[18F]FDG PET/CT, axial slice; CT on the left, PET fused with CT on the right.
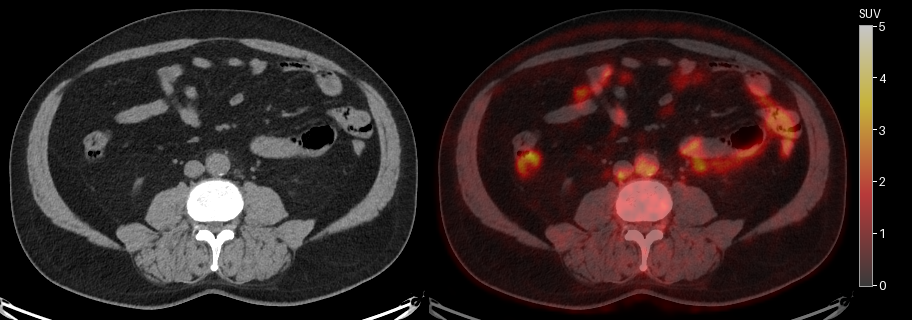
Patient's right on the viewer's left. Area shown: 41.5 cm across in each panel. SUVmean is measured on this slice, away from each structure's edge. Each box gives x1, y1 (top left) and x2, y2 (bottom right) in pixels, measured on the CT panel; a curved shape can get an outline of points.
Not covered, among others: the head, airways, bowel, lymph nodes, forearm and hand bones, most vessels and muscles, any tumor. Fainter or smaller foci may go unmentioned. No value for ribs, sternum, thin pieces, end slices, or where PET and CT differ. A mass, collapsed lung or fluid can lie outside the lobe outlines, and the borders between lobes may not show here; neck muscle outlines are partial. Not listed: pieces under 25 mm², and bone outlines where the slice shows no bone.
Abdomen.
On this slice:
- Right kidney: x1=133 y1=182 x2=140 y2=190
- Aorta: x1=205 y1=152 x2=229 y2=174; mean SUV 2.0
- IVC: x1=184 y1=160 x2=204 y2=176; mean SUV 1.4
- Left paraspinal muscles: x1=223 y1=234 x2=285 y2=281; mean SUV 0.7
- Right paraspinal muscles: x1=139 y1=240 x2=209 y2=281; mean SUV 0.7
- Left psoas muscle: x1=244 y1=183 x2=282 y2=223; mean SUV 0.6
- Right psoas muscle: x1=147 y1=185 x2=186 y2=227; mean SUV 0.6
- Vertebra: x1=187 y1=182 x2=242 y2=220 and outline 204,230 215,238 222,231 232,232 232,237 225,239 220,245 215,269 211,268 212,247 205,239 196,237 199,231